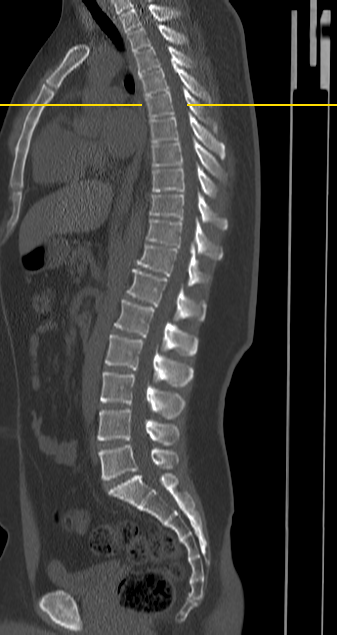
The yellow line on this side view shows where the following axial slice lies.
Level: T5.
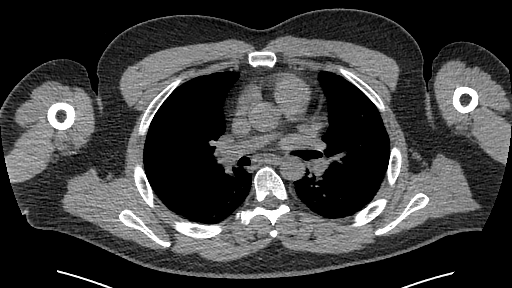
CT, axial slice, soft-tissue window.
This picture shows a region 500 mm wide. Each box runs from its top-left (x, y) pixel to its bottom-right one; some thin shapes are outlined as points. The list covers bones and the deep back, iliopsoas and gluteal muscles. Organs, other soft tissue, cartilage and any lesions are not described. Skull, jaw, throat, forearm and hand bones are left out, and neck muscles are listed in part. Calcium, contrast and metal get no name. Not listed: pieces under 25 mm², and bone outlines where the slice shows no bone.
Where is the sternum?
At (249, 51) to (275, 66).
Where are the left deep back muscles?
At (278, 214) to (310, 239).
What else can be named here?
Part of T4: (271, 231) to (276, 236)
Left scapula: outline (418, 193) (424, 194) (428, 199) (423, 207) (409, 213) (389, 230) (376, 233) (395, 220)
Right 5th rib: (177, 223) to (224, 238)
Left 5th rib: (355, 200) to (385, 225)
Right 3rd rib: outline (178, 80) (179, 82) (154, 112) (145, 130) (140, 131) (141, 120) (149, 105) (167, 86)
Right scapula: outline (124, 210) (133, 213) (159, 239) (168, 244) (162, 245) (141, 230) (126, 225) (119, 217)
Right deep back muscles: (232, 217) to (268, 242)
Left 3rd rib: outline (341, 69) (365, 83) (377, 95) (384, 106) (384, 110) (378, 107)
Left 4th rib: (388, 148) to (400, 184)
Right 4th rib: (135, 168) to (153, 207)
T5 vertebra: (254, 168) to (287, 201) and (241, 206) to (288, 224)
Left humerus: (453, 87) to (478, 112)
Right humerus: (47, 103) to (74, 129)